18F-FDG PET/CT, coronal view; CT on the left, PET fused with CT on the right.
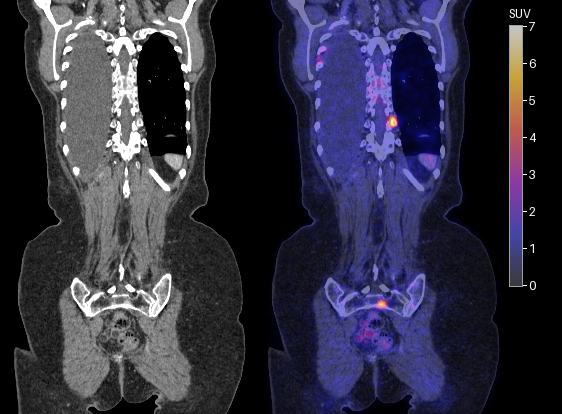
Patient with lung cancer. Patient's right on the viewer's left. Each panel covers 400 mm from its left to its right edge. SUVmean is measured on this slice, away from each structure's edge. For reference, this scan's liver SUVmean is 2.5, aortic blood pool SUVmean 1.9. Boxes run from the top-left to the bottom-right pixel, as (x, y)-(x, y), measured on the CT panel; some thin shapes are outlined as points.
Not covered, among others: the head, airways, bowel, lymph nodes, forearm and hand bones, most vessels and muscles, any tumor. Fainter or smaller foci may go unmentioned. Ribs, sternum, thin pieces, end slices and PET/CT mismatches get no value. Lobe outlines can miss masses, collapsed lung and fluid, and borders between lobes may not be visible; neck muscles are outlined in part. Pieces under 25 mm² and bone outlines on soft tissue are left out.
The plane lies in the back part of the trunk.
| Structure | Location | Uptake |
|---|---|---|
| left lower lobe | (137, 41)-(186, 154) | SUVmean 0.7, well below the liver |
| left upper lobe | (145, 32)-(167, 42) | - |
| spleen | (165, 154)-(182, 169) | SUVmean 1.9, below the liver |
| left deep back muscles | (126, 165)-(166, 279) and (124, 0)-(140, 32) | SUVmean 0.9 |
| right deep back muscles | (82, 160)-(122, 287) and (100, 0)-(119, 33) and (110, 157)-(114, 159) | SUVmean 0.8 |
| left gluteus maximus | (134, 290)-(186, 398) | SUVmean 0.9 |
| right gluteus maximus | (60, 287)-(107, 394) | SUVmean 0.9 |
| left ilium | (151, 273)-(170, 316) | SUVmean 1.3 |
| right ilium | (71, 277)-(88, 315) | SUVmean 1.0 |
| sacrum | (87, 290)-(154, 316) and (126, 284)-(134, 291) and (108, 286)-(114, 292) | SUVmean 1.0 outside the focus |
| left scapula | outline (188, 0) (195, 0) (184, 23) (189, 44) (189, 70) (187, 66) (187, 39) (184, 29) (179, 23) (170, 21) (168, 18) (179, 19) (184, 14) | - |
| right scapula | outline (35, 0) (49, 0) (49, 8) (57, 24) (64, 24) (69, 19) (71, 20) (70, 24) (61, 27) (56, 35) (54, 47) (54, 68) (58, 74) (56, 79) (52, 66) (54, 27) | SUVmean 0.8 |
| vertebrae (parts of 14 levels) | (120, 5)-(123, 10) and (120, 17)-(123, 23) and (119, 27)-(125, 34) and (132, 30)-(140, 38) and (104, 32)-(133, 46) and (113, 45)-(120, 55) and (126, 46)-(135, 53) and (114, 63)-(123, 76) and (126, 63)-(133, 75) and (114, 77)-(134, 91) and (115, 92)-(135, 105) and (130, 107)-(134, 115) and (116, 108)-(120, 115) and (132, 121)-(136, 130) and (116, 122)-(119, 131) and (130, 132)-(139, 139) and (112, 133)-(118, 139) and (112, 135)-(139, 159) and (136, 161)-(139, 167) and (124, 169)-(126, 175) and (123, 181)-(128, 197) and (119, 264)-(123, 279) | SUVmean 1.6 |
| right ribs | (75, 19)-(94, 28) and (96, 29)-(104, 38) and (65, 34)-(75, 41) and (63, 46)-(70, 53) and (107, 46)-(111, 51) and (111, 59)-(114, 66) and (62, 62)-(67, 70) and (112, 74)-(114, 81) and (61, 81)-(65, 89) and (112, 91)-(114, 97) and (61, 99)-(64, 108) and (112, 104)-(115, 112) and (110, 119)-(115, 126) and (60, 122)-(64, 130) and (107, 139)-(111, 146) and (63, 145)-(66, 154) and (73, 168)-(78, 174) | - |
| left ribs | (152, 20)-(163, 25) and (141, 28)-(154, 37) and (162, 30)-(175, 38) and (136, 46)-(140, 50) and (174, 46)-(181, 53) and (132, 59)-(136, 66) and (181, 64)-(186, 71) and (132, 72)-(135, 81) and (184, 82)-(189, 89) and (134, 87)-(136, 96) and (185, 99)-(189, 109) and (135, 102)-(137, 111) and (137, 119)-(141, 126) and (185, 121)-(189, 130) and (141, 138)-(146, 145) and (187, 145)-(189, 158) and (180, 169)-(184, 178) and outline (149, 169) (154, 170) (154, 173) (164, 184) (168, 185) (169, 189) (162, 188) (161, 185) (157, 182) (157, 180) (152, 176) | - |
Focal uptake at the edge of a left rib, at (134, 116)-(142, 125): peak SUV 6.7 in this picture. There is a focus of increased uptake in the sacrum (peak SUV 5.6 in this picture), at (124, 301)-(131, 305).